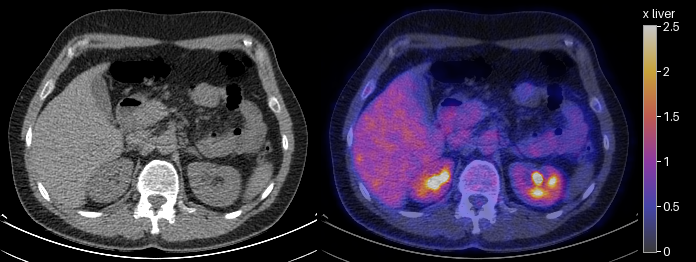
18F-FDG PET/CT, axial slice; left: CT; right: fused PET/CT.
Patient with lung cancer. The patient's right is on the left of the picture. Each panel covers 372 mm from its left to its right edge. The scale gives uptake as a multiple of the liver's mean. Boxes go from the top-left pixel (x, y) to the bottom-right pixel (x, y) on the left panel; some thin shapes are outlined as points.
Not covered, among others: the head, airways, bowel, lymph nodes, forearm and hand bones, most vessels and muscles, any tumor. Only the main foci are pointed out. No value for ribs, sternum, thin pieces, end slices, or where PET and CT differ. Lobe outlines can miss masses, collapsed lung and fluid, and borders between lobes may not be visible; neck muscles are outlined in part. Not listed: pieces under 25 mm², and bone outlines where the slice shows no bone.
Abdominal level.
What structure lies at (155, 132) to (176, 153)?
Aorta, mean uptake 0.7 times the liver's.
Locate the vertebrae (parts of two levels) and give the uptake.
At (134, 160) to (177, 222) and (184, 208) to (193, 212) and outline (146, 210) (150, 211) (154, 216) (164, 211) (168, 216) (168, 218) (159, 217) (156, 220) (156, 233) (152, 232) (153, 225) (151, 219) (141, 215); mean uptake 0.7 times the liver's.
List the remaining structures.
Gallbladder: (91, 76) to (111, 115)
Right ribs: (40, 86) to (49, 98) and (26, 128) to (30, 145) and (38, 184) to (48, 200) and (79, 211) to (99, 216)
Inferior vena cava: (126, 130) to (148, 146); mean uptake 0.8 times the liver's
Pancreas: (132, 99) to (166, 128); mean uptake 0.8 times the liver's
Left kidney: (187, 162) to (240, 206); mean uptake 1.4 times the liver's
Left adrenal gland: (186, 147) to (198, 155)
Right adrenal gland: (125, 147) to (134, 151)
Left ribs: (270, 101) to (280, 111) and (283, 136) to (287, 149) and (262, 184) to (272, 198) and (225, 211) to (240, 218)
Right kidney: (89, 159) to (133, 202); mean uptake 1.6 times the liver's
Stomach: (135, 93) to (144, 98)
Right deep back muscles: (83, 211) to (148, 236); mean uptake 0.3 times the liver's
Left deep back muscles: (162, 214) to (222, 240); mean uptake 0.3 times the liver's
Liver: (32, 62) to (122, 207); here 1.0 times the whole liver's mean
Spleen: (244, 162) to (272, 201)
Increased uptake in or close to the left kidney lies at (211, 172) to (221, 184), (211, 188) to (223, 196) and (227, 177) to (235, 185); brightest of these: peak above 2.5 times the liver's mean, the top of the scale. On PET there is increased uptake at (105, 170) to (127, 189), in or next to the right kidney (peak above 2.5 times the liver's mean, the top of the scale).